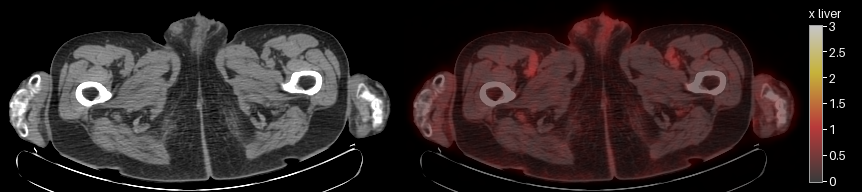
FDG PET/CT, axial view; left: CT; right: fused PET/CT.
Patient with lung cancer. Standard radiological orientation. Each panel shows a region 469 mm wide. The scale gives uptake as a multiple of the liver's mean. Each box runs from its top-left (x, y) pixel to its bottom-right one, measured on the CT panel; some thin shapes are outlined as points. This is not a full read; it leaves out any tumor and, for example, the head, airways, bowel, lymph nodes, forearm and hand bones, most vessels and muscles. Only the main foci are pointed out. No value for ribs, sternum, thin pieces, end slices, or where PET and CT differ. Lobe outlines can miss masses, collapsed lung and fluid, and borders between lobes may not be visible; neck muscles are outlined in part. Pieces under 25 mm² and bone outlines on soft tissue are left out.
Level of the upper thighs, below the pelvic bones.
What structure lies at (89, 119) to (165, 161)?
Right gluteus maximus, about 0.3 x liver.
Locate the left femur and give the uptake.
At (283, 70) to (321, 95); about 0.2 x liver.
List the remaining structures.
Right femur: (75, 81) to (111, 106); about 0.3 x liver
Left gluteus maximus: (253, 108) to (306, 152); about 0.2 x liver